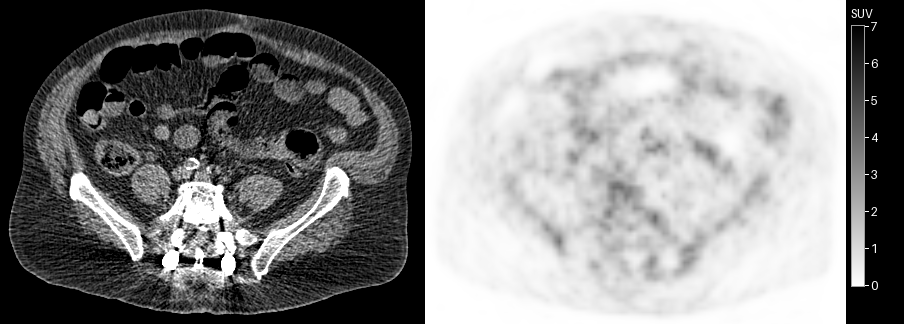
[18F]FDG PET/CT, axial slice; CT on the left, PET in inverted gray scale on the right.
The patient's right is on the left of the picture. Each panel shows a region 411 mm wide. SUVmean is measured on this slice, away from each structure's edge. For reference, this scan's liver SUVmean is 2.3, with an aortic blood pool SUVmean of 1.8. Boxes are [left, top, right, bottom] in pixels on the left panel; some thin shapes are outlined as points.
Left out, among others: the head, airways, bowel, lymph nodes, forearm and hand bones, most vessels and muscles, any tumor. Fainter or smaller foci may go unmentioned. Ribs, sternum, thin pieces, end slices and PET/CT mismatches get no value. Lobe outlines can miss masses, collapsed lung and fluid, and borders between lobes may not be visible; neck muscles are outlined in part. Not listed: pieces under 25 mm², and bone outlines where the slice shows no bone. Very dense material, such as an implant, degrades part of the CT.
The slice passes through the pelvis.
Anatomy and uptake:
Left common iliac artery: [207, 166, 220, 173]
Right common iliac artery: [184, 158, 199, 170]
Left common iliac vein: [194, 172, 209, 180]
Right common iliac vein: [172, 166, 188, 180]
Left paraspinal muscles: [209, 266, 226, 285]; mean SUV 1.1
Right paraspinal muscles: [149, 257, 194, 287]; mean SUV 1.0
Left gluteus medius: [275, 201, 350, 265]; mean SUV 0.6
Right gluteus medius: [72, 204, 120, 247]; mean SUV 0.6
Left psoas muscle: [237, 175, 279, 210]; mean SUV 0.9
Left iliacus muscle: outline 321,177 322,190 310,210 283,227 270,225 310,194; mean SUV 1.0
Right psoas muscle: [132, 164, 169, 202]; mean SUV 1.1
Right iliacus muscle: [101, 192, 129, 216]
Left iliac bone: outline 331,166 339,166 345,172 348,178 346,196 287,240 258,279 250,264 261,244 270,231 286,228 311,210 323,190 327,167; mean SUV 2.0
Right iliac bone: outline 77,171 86,175 94,190 113,211 139,229 143,251 139,259 132,259 126,244 99,214 82,200 70,196 70,178; mean SUV 1.9
Sacrum: [218, 229, 256, 247]
Vertebra: [160, 183, 231, 223] and [175, 238, 186, 250] and [217, 241, 223, 253] and [194, 249, 202, 268]; mean SUV 2.3